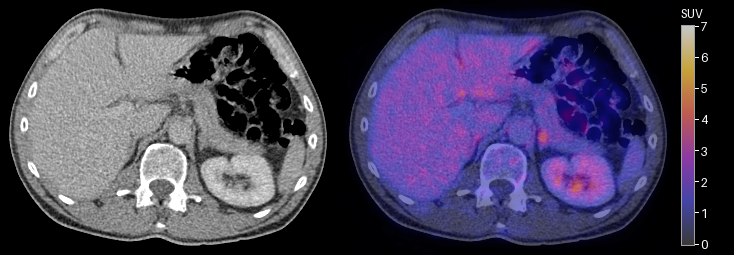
FDG PET/CT, axial slice; CT on the left, PET fused with CT on the right.
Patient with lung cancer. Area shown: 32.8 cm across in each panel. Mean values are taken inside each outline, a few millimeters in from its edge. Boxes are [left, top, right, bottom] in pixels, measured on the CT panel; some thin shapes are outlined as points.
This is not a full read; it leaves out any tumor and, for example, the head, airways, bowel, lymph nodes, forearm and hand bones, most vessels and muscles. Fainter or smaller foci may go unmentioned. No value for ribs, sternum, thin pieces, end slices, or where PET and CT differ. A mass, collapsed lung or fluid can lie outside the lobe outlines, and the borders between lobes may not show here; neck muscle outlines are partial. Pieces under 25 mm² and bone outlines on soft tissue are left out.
Abdomen.
Left adrenal gland: [198, 133, 211, 149]. Right adrenal gland at [128, 136, 140, 157]. Left kidney, [201, 153, 274, 206], SUVmean about 2.5. The liver is at [30, 29, 203, 197], SUVmean about 2.1. Pancreas outline 195,89 206,89 211,93 218,123 224,129 250,144 257,144 261,151 225,151 208,142 202,134 204,118 201,110 188,97 188,93: SUVmean about 1.8. Spleen [279, 143, 304, 189]: SUVmean about 1.5. Stomach, [168, 47, 218, 92], SUVmean about 1.3. Aorta [168, 121, 192, 143]: SUVmean about 1.5. Inferior vena cava, [130, 118, 158, 135], SUVmean about 1.8. The portal and splenic vein is at [104, 101, 134, 117] and [195, 107, 203, 125]. Left deep back muscles [168, 203, 244, 235]: SUVmean about 0.6. Right deep back muscles [78, 200, 154, 231]: SUVmean about 0.7. Left psoas at [190, 167, 200, 188]. The right psoas is at [125, 167, 135, 182]. Vertebrae (parts of two levels), outline 153,144 169,144 184,155 186,168 181,189 200,200 188,197 183,211 170,195 175,191 171,180 150,180 147,188 151,195 138,206 138,198 132,192 118,194 119,190 132,192 141,186 142,158 145,150 and [145, 200, 152, 205] and [168, 201, 177, 209], SUVmean about 1.6. Right ribs at [28, 83, 37, 95] and [21, 118, 27, 129] and [28, 163, 38, 175] and [59, 195, 72, 203]. Left ribs at [304, 95, 312, 109] and [309, 133, 315, 146] and [295, 176, 306, 189] and [255, 209, 269, 217].